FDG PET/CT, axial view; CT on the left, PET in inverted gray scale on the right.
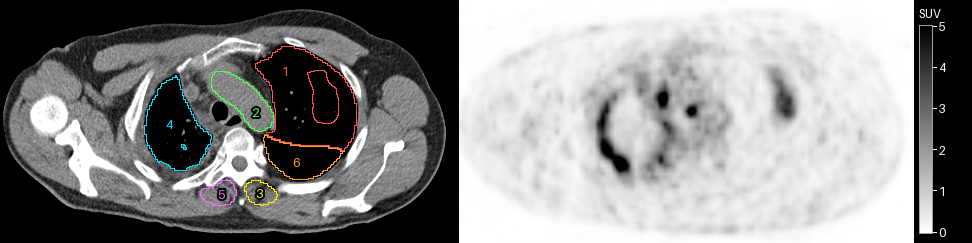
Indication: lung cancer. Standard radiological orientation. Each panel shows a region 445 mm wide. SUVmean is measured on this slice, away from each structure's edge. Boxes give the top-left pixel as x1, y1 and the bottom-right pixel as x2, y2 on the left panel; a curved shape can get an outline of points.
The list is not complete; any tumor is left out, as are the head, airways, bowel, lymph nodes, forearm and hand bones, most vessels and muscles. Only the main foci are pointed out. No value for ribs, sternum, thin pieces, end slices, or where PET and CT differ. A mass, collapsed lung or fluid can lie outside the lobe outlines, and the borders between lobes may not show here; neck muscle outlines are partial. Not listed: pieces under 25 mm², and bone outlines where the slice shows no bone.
Chest.
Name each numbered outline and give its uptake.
1: left upper lobe, SUVmean 0.5
2: aorta, SUVmean 1.5
3: left deep back muscles, SUVmean 0.6
4: right upper lobe, SUVmean 0.9 outside the foci
5: right deep back muscles, SUVmean 0.6
6: left lower lobe, SUVmean 0.5
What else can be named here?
Right humerus: x1=29 y1=93 x2=70 y2=137; SUVmean 0.5
Left scapula: outline 399,140 403,142 402,148 387,156 382,171 364,195 365,202 370,205 368,209 337,205 323,213 326,200 346,199 361,192 379,171 386,143; SUVmean 0.7
Right scapula: outline 72,120 78,122 101,158 143,180 149,188 148,196 125,174 92,166 88,174 96,193 83,193 67,165 73,154 72,147 55,140; SUVmean 0.7
Sternum: x1=202 y1=38 x2=260 y2=66
Vertebrae (parts of two levels): x1=223 y1=128 x2=253 y2=145 and outline 251,146 253,162 265,176 252,175 238,184 226,175 213,185 206,184 226,162 229,152 245,151; SUVmean 1.0
Right ribs: x1=177 y1=65 x2=183 y2=71 and outline 147,76 148,81 142,93 139,120 133,139 126,126 126,115 and outline 219,153 223,154 223,159 203,181 187,187 174,187 208,168 and x1=135 y1=162 x2=161 y2=179
Left ribs: x1=286 y1=38 x2=301 y2=47 and x1=341 y1=65 x2=358 y2=97 and x1=344 y1=129 x2=365 y2=166 and x1=256 y1=147 x2=265 y2=164 and x1=284 y1=181 x2=325 y2=192
An area of increased uptake lies at the edge of the right upper lobe, covering x1=138 y1=102 x2=170 y2=173; peak above SUV 5, the top of the scale. There is a focus of increased uptake in the chest, right of the midline (peak above SUV 5, the top of the scale), at x1=196 y1=87 x2=209 y2=109. Focal uptake in the chest, near the midline, next to the aorta, at x1=227 y1=106 x2=237 y2=116: peak above SUV 5, the top of the scale. A focus of increased uptake lies at the edge of the right upper lobe, at x1=198 y1=154 x2=205 y2=163; peak SUV 4.6 in this picture. Focal uptake in the left lung field, in or next to the left upper lobe, at x1=319 y1=87 x2=332 y2=116: peak SUV 4.3 in this picture. Focal uptake in the chest, right of the midline, next to the right upper lobe, at x1=203 y1=121 x2=212 y2=134: peak SUV 4.2 in this picture.